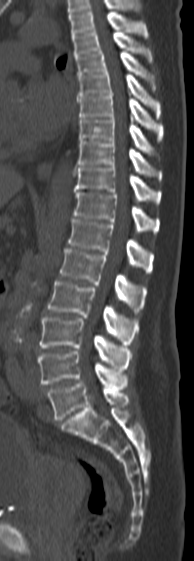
CT, curved sagittal reformat along the spine, bone window.
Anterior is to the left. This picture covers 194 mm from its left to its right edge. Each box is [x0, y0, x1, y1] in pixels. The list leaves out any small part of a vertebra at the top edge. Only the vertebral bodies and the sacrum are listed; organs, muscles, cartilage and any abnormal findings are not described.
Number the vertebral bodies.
Vertebral bodies, top to bottom:
T2: [69, 0, 89, 11] (only partly shown)
T3: [70, 15, 92, 32]
T4: [73, 33, 98, 53]
T5: [77, 54, 105, 71]
T6: [80, 75, 110, 94]
T7: [81, 96, 113, 116]
T8: [80, 120, 114, 140]
T9: [80, 143, 114, 164]
T10: [78, 168, 114, 189]
T11: [77, 193, 116, 218]
T12: [70, 220, 111, 249]
L1: [61, 249, 104, 281]
L2: [50, 282, 94, 314]
L3: [41, 318, 83, 345]
L4: [39, 351, 80, 383]
L5: [50, 384, 88, 417]
Sacrum and coccyx: [61, 405, 149, 548]